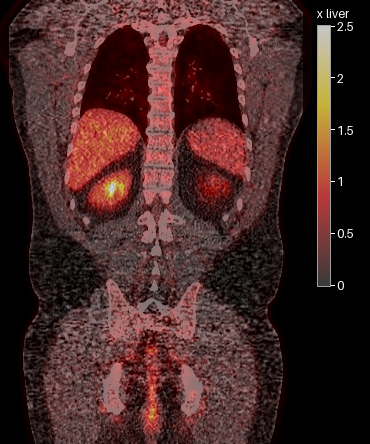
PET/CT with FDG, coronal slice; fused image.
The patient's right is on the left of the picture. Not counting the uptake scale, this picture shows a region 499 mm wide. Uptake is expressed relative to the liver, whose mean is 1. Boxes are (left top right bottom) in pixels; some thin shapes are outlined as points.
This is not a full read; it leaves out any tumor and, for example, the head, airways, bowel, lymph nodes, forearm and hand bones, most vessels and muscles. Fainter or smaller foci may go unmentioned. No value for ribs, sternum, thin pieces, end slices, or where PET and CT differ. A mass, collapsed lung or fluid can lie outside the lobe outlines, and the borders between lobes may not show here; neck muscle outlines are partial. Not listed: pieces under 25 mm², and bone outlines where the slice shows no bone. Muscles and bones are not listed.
The plane lies in the back part of the trunk.
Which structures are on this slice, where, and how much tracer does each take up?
| Structure | Location | Uptake |
|---|---|---|
| left kidney | (210 177 219 184) | - |
| right kidney | (89 170 130 206) | mean uptake 1.3 times the liver's |
| liver | (70 110 139 189) | here 1.0 times the whole liver's mean |
| left lower lobe | (175 40 242 137) | mean uptake 0.3 times the liver's |
| right lower lobe | (80 53 148 141) | mean uptake 0.3 times the liver's |
| left upper lobe | (185 26 229 55) | mean uptake 0.2 times the liver's |
| right upper lobe | (93 28 144 63) | mean uptake 0.3 times the liver's |
| spleen | (187 120 243 175) | mean uptake 0.7 times the liver's |
Increased uptake in or close to the right kidney lies at (108 183 114 192); peak above 2.5 times the liver's mean, the top of the scale.